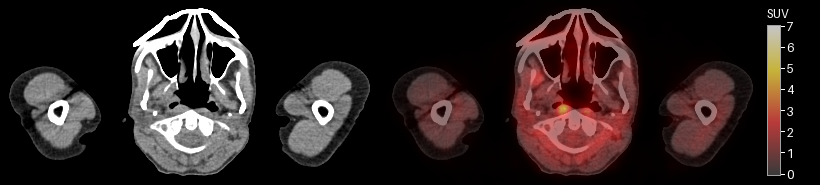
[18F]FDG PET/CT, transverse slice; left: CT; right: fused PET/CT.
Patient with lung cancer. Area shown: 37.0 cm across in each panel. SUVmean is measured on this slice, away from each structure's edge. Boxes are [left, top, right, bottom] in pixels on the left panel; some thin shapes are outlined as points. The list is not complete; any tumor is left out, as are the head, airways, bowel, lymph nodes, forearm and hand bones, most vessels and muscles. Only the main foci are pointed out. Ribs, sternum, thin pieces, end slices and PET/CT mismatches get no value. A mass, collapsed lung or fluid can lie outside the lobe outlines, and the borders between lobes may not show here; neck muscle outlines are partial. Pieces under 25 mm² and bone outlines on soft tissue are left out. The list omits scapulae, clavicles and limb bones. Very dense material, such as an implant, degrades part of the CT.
Level of the upper cervical spine.
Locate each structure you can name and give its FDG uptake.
Cervical vertebrae (parts of two levels): outline 188,110 213,121 212,131 204,134 196,117 181,118 180,128 172,135 172,140 187,149 203,147 195,152 174,148 161,132 151,128 156,121 and [185, 117, 195, 129] and [219, 123, 229, 129]; SUVmean 1.5
There is a focus of increased uptake at the level of the upper neck, near the midline, next to the spine (peak SUV 4.7 in this picture), at [175, 104, 185, 114]. At the edge of a vertebra, degenerative change or muscle can take up FDG; infection, inflammation or a tumor can look the same.